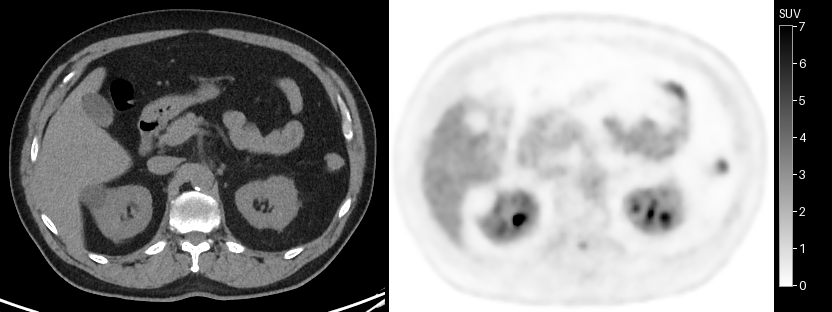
PET/CT with FDG, axial view; left: CT; right: PET, darker meaning more uptake.
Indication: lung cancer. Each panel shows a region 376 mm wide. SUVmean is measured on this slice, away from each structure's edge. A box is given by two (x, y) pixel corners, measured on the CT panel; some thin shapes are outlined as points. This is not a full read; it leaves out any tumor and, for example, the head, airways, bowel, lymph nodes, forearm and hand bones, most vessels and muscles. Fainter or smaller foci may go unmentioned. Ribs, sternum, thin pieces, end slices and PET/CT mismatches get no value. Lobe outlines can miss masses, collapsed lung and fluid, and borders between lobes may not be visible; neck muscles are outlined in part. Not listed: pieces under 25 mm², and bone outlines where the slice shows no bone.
Abdominal level.
Anatomy and uptake:
- Gallbladder: (82, 92)-(112, 125); SUVmean 1.1, below the liver
- Left kidney: (235, 175)-(298, 228); SUVmean 2.9, above the liver
- Right kidney: (91, 184)-(152, 240); SUVmean 3.1, above the liver
- Liver: (36, 67)-(130, 248); SUVmean 2.2
- Pancreas: (159, 112)-(201, 145); SUVmean 1.3, below the liver
- Stomach: (148, 84)-(218, 119); SUVmean 0.6, well below the liver
- Aorta: (190, 166)-(214, 188); SUVmean 1.9, similar to the liver
- Inferior vena cava: (147, 155)-(177, 173); SUVmean 1.2, below the liver
- Portal and splenic vein: (181, 131)-(194, 140)
- Left deep back muscles: (201, 250)-(280, 284); SUVmean 0.5
- Right deep back muscles: (107, 252)-(188, 285); SUVmean 0.6
- Vertebrae (parts of two levels): (184, 193)-(198, 195) and (170, 218)-(217, 232) and (182, 243)-(208, 271)
- Right ribs: (31, 138)-(36, 160) and (42, 215)-(55, 233) and (146, 241)-(164, 253) and (90, 255)-(106, 262)
- Left ribs: (345, 128)-(352, 139) and (339, 200)-(349, 216) and (227, 242)-(243, 252) and (284, 248)-(301, 258)
Increased uptake in or close to the left kidney lies at (243, 202)-(250, 212), (255, 200)-(267, 224) and (269, 211)-(282, 226); brightest of these: peak above SUV 7, the top of the scale. Increased uptake in or close to the right kidney lies at (108, 222)-(117, 234), (123, 211)-(139, 230) and (133, 198)-(138, 205); highest among them: peak above SUV 7, the top of the scale.